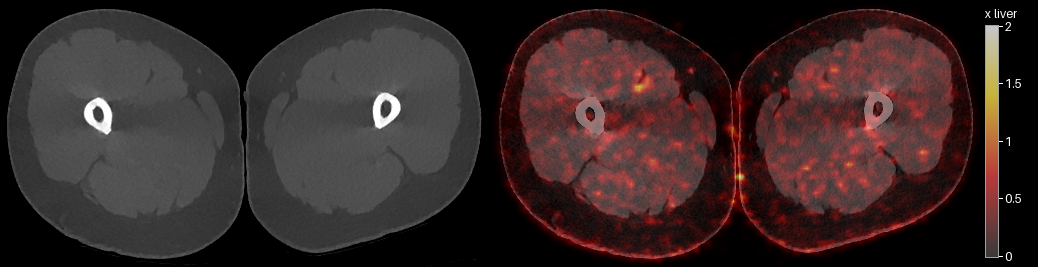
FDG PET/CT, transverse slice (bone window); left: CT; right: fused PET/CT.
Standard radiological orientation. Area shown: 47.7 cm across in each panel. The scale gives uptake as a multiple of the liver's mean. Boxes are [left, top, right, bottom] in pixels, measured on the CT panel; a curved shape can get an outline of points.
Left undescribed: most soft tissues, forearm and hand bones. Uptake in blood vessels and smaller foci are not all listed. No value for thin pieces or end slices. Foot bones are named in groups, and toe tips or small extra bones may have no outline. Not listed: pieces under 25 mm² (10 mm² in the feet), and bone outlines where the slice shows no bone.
Thighs.
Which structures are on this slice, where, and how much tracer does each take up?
| Structure | Location | Uptake |
|---|---|---|
| left femur | [373, 89, 401, 128] | mean uptake 0.3 times the liver's |
| right femur | [82, 95, 112, 134] | mean uptake 0.2 times the liver's |
There is a focus of increased uptake between the thighs (peak uptake 1.9 times the liver's mean), at [243, 173, 252, 180]. A focus of increased uptake lies in the right thigh, at [142, 78, 157, 91]; peak uptake 1.4 times the liver's mean. Blood vessels and other physiologic uptake can look like this, as can disease.